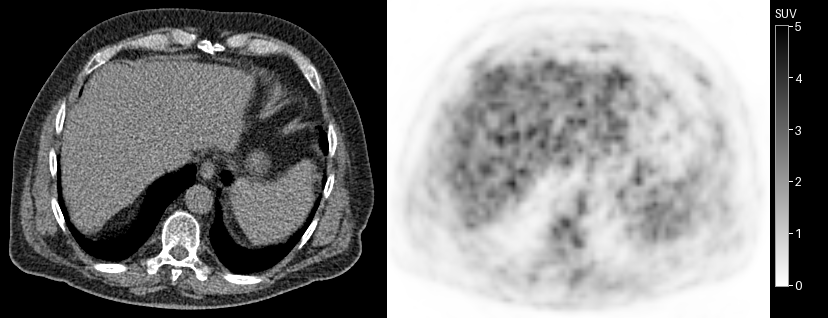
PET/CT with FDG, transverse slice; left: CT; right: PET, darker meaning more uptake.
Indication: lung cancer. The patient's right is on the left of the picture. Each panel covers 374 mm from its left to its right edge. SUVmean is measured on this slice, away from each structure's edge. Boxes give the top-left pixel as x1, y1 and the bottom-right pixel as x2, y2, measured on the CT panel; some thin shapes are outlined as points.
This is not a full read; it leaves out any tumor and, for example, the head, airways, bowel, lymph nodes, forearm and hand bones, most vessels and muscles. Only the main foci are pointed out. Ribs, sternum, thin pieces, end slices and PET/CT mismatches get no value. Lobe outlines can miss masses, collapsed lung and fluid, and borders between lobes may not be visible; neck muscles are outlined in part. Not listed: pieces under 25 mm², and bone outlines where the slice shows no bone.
Lower chest and upper abdomen.
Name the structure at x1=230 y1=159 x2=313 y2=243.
Spleen, SUVmean 1.8.
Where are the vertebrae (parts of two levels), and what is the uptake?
At x1=147 y1=212 x2=207 y2=280 and x1=173 y1=269 x2=181 y2=279; SUVmean 2.2.
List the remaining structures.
Aorta: x1=185 y1=184 x2=213 y2=214; SUVmean 1.7
Left lower lobe: outline 318,199 317,208 300,239 269,268 234,272 217,257 210,237 216,220 216,204 220,207 221,222 230,239 247,249 260,250 284,244 292,238 305,225 and x1=322 y1=132 x2=327 y2=151 and x1=222 y1=172 x2=230 y2=183; SUVmean 0.6
Stomach: x1=247 y1=152 x2=266 y2=174
Left ribs: x1=305 y1=67 x2=320 y2=91 and x1=328 y1=126 x2=335 y2=155 and x1=324 y1=176 x2=332 y2=197 and x1=299 y1=221 x2=315 y2=248 and x1=224 y1=275 x2=258 y2=283
Right lower lobe: outline 190,166 195,169 193,182 164,207 144,242 121,260 100,259 85,251 60,208 59,183 67,219 73,228 93,241 115,240 136,228 154,184; SUVmean 0.5
Right deep back muscles: x1=125 y1=269 x2=169 y2=286; SUVmean 1.1
Left deep back muscles: x1=181 y1=272 x2=230 y2=294; SUVmean 1.4
Inferior vena cava: x1=164 y1=153 x2=186 y2=169; SUVmean 2.2
Liver: x1=62 y1=59 x2=255 y2=231; SUVmean 2.3
Right ribs: x1=85 y1=53 x2=104 y2=72 and x1=56 y1=104 x2=64 y2=132 and x1=50 y1=152 x2=56 y2=175 and x1=53 y1=199 x2=64 y2=231 and x1=96 y1=264 x2=126 y2=271